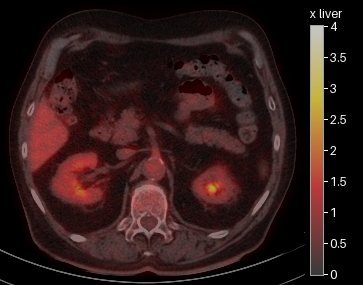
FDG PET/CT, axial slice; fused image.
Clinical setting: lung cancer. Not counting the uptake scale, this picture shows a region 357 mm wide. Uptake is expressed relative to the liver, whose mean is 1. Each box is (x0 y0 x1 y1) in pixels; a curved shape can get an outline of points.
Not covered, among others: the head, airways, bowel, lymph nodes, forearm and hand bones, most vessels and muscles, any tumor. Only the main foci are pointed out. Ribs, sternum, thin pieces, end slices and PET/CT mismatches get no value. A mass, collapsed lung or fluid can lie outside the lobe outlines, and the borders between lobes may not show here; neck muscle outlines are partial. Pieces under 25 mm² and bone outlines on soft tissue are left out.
The slice passes through the abdomen.
| Structure | Location | Uptake |
|---|---|---|
| left kidney | (192 167 236 203) | mean uptake 1.1 times the liver's |
| right kidney | (51 153 103 204) | mean uptake 1.2 times the liver's |
| liver | (28 98 68 170) | mean uptake on this slice 1.1 times the whole liver's mean |
| pancreas | (184 124 245 153) and (113 107 137 144) | mean uptake 0.5 times the liver's |
| spleen | (260 163 267 175) | - |
| stomach | (113 78 141 91) | - |
| aorta | (142 156 165 180) | mean uptake 0.9 times the liver's |
| inferior vena cava | (116 147 133 158) | - |
| portal and splenic vein | (156 122 177 135) and (133 119 138 126) | - |
| left deep back muscles | (156 234 205 260) | mean uptake 0.3 times the liver's |
| right deep back muscles | (90 235 142 259) | mean uptake 0.3 times the liver's |
| vertebra | (125 185 171 241) | mean uptake 0.7 times the liver's |
| right ribs | (27 103 33 115) and (22 143 26 157) and (31 189 43 211) and (117 220 126 229) and (69 234 84 241) | - |
| left ribs | (269 97 275 110) and (275 135 279 150) and (252 191 268 213) and (209 230 228 237) | - |
Increased uptake in or close to the left kidney lies at (208 185 217 191); peak uptake 2.6 times the liver's mean.